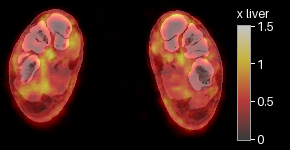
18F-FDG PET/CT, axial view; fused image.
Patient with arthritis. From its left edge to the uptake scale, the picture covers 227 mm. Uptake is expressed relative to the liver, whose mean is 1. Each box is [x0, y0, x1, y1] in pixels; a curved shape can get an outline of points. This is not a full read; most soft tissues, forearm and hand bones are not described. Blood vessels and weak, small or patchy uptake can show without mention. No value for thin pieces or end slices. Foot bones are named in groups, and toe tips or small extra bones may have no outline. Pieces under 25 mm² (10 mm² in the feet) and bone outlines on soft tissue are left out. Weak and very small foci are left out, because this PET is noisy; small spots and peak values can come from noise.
Ankle or foot level.
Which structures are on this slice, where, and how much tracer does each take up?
[{"structure": "left tarsal and metatarsal bones", "location": "[161, 14, 214, 91]", "uptake": "mean uptake 0.2 times the liver's"}, {"structure": "right tarsal and metatarsal bones", "location": "[18, 14, 69, 83]", "uptake": "mean uptake 0.3 times the liver's"}]